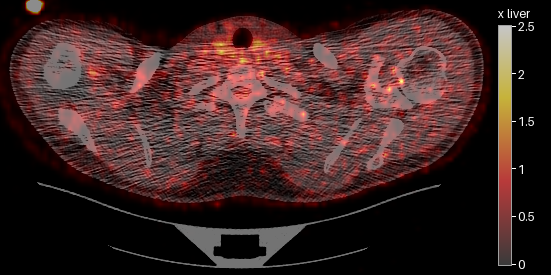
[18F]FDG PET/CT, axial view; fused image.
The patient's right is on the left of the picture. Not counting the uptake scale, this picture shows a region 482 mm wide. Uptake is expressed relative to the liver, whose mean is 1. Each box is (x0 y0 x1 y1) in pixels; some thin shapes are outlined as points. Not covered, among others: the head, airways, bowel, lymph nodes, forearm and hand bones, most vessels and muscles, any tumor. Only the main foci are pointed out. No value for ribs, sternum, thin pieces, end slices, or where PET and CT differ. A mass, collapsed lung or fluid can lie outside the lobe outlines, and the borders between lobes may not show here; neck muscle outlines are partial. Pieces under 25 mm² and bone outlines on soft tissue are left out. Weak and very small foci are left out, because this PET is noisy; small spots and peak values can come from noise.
The slice passes through the thoracic inlet.
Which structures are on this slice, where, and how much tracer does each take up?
Left thyroid lobe: (252 41 266 54). The right thyroid lobe is at (223 41 232 54). The left deep back muscles are at (248 108 278 143), mean uptake 0.2 times the liver's. The right deep back muscles are at (205 105 234 140), mean uptake 0.3 times the liver's. The left clavicle is at (313 43 337 70), mean uptake 0.2 times the liver's. The right clavicle is at (130 53 159 92), mean uptake 0.4 times the liver's. Left humerus, (395 45 446 103), mean uptake 0.3 times the liver's. The right humerus is at (43 42 82 91), mean uptake 0.1 times the liver's. Left scapula, outline 377,57 382,59 379,81 384,87 397,85 413,105 391,114 404,127 385,149 382,162 368,168 367,162 379,147 389,115 375,110 366,99 364,86 371,64 and outline 357,121 360,121 336,159 326,170 325,161 328,155, mean uptake 0.4 times the liver's. Right scapula, outline 61,107 72,109 81,116 95,151 61,123 57,116 and (81 78 119 97) and (140 135 149 162), mean uptake 0.3 times the liver's. The vertebrae (parts of two levels) are at outline 235,73 254,74 266,90 266,95 247,110 243,137 239,137 232,105 212,93 and (262 101 275 114) and (207 102 215 110), mean uptake 0.4 times the liver's. Right ribs at (188 76 221 94) and (194 101 205 111). Left ribs: (262 75 301 97) and (274 96 307 120).
There is a focus of increased uptake beside the right arm, where the CT shows air (peak above 2.5 times the liver's mean, the top of the scale), at (26 0 43 13). Uptake in or beside an arm can be tracer in a vein, in tubing or on the skin.